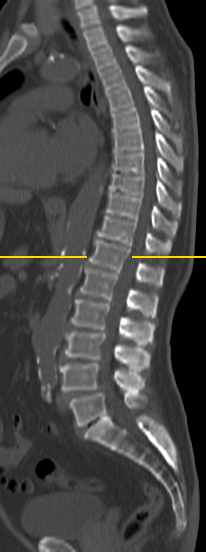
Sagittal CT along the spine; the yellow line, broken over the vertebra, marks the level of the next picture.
The line runs through the body of T12.
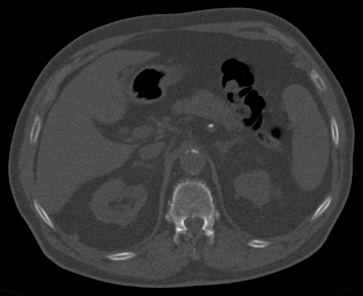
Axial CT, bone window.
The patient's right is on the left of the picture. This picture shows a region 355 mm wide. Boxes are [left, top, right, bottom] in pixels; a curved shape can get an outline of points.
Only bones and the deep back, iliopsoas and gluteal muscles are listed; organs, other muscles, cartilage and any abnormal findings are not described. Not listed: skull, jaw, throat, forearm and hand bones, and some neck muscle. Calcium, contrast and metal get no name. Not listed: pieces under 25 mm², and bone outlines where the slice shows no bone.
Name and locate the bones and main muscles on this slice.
| Structure | Location |
|---|---|
| T12 vertebra | [169, 179, 213, 243] |
| left 8th rib | [311, 73, 324, 89] |
| left 9th rib | [331, 116, 337, 144] |
| left 10th rib | [312, 196, 331, 218] |
| left 11th rib | [249, 240, 270, 246] |
| right 9th rib | [31, 116, 40, 141] |
| right 10th rib | [34, 199, 53, 227] |
| right 11th rib | [106, 253, 134, 259] |
| left deep back muscles | [201, 234, 270, 267] |
| right deep back muscles | [125, 239, 188, 275] |